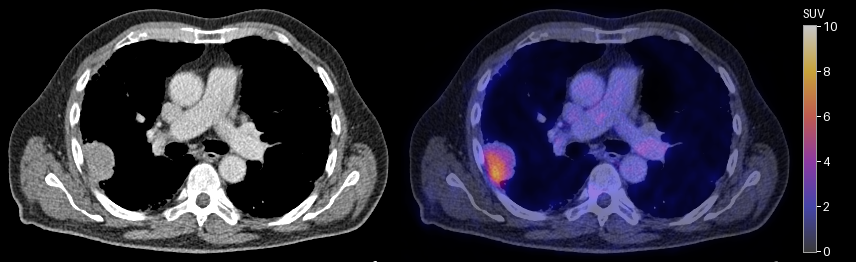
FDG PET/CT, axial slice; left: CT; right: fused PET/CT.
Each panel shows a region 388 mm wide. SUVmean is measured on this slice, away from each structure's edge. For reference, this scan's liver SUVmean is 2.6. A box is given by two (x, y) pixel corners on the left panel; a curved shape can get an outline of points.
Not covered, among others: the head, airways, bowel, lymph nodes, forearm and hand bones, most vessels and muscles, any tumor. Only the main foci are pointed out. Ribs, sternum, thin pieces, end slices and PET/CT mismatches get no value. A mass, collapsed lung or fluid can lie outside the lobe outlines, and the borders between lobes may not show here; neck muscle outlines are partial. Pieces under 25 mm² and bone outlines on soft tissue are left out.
The slice passes through the chest.
[{"structure": "left lower lobe", "location": "(227, 161)-(312, 216)", "uptake": "SUVmean 0.9, well below the liver"}, {"structure": "right lower lobe", "location": "(99, 155)-(194, 209)", "uptake": "SUVmean 0.8, well below the liver"}, {"structure": "left upper lobe", "location": "(224, 38)-(331, 183)", "uptake": "SUVmean 0.7, well below the liver"}, {"structure": "right upper lobe", "location": "(81, 41)-(203, 172)", "uptake": "SUVmean 0.8, well below the liver"}, {"structure": "aorta", "location": "(170, 72)-(201, 104) and (218, 155)-(246, 183)", "uptake": "SUVmean 2.2, below the liver"}, {"structure": "pulmonary artery", "location": "outline (213, 68) (229, 68) (235, 73) (234, 92) (224, 117) (260, 142) (260, 152) (255, 157) (244, 157) (233, 151) (212, 124) (191, 137) (175, 138) (167, 134) (170, 125) (201, 100)", "uptake": "SUVmean 2.2, below the liver"}, {"structure": "left deep back muscles", "location": "(205, 216)-(237, 238)", "uptake": "SUVmean 1.1"}, {"structure": "right deep back muscles", "location": "(155, 215)-(195, 234)", "uptake": "SUVmean 1.1"}, {"structure": "left scapula", "location": "outline (354, 171) (358, 173) (355, 183) (344, 187) (327, 208) (313, 217) (303, 218) (306, 213) (315, 212) (325, 207) (349, 174)"}, {"structure": "right scapula", "location": "outline (48, 174) (53, 174) (60, 181) (78, 208) (89, 214) (98, 215) (102, 219) (94, 219) (75, 208) (61, 188) (46, 182) (45, 179)"}, {"structure": "sternum", "location": "(192, 29)-(227, 42)"}, {"structure": "vertebrae (parts of two levels)", "location": "outline (202, 164) (209, 165) (217, 175) (217, 201) (232, 213) (235, 223) (229, 223) (214, 211) (208, 214) (185, 211) (172, 220) (165, 217) (170, 209) (189, 198) (187, 182) (190, 172) and (196, 215)-(206, 224)", "uptake": "SUVmean 1.5"}, {"structure": "right ribs", "location": "(116, 33)-(137, 47) and (76, 72)-(87, 91) and (70, 105)-(78, 126) and (72, 139)-(81, 171) and (178, 189)-(186, 203) and outline (98, 195) (109, 199) (121, 209) (141, 213) (144, 218) (133, 220) (112, 214) (99, 200)"}, {"structure": "left ribs", "location": "(282, 36)-(288, 43) and (318, 68)-(332, 92) and (332, 115)-(338, 134) and (326, 152)-(335, 175) and (219, 190)-(239, 218) and outline (313, 196) (314, 198) (308, 208) (294, 220) (288, 223) (269, 224) (269, 222) (283, 218) (287, 213)"}]
There is a focus of increased uptake in the chest, right of the midline, next to the right upper lobe and a right rib (peak SUV 7.6 in this picture), at (82, 150)-(108, 186).